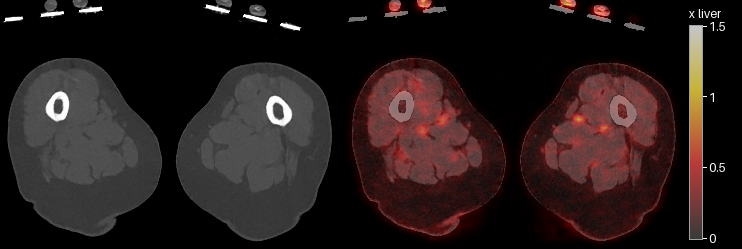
18F-FDG PET/CT, axial slice (bone window); left: CT; right: fused PET/CT.
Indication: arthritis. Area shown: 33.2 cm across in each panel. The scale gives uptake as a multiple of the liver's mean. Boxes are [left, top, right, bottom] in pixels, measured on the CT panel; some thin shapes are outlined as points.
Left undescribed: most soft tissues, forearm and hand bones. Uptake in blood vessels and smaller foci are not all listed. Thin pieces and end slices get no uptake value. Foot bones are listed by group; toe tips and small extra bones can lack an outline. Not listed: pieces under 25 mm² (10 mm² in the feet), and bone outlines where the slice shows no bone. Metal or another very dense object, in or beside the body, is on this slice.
Thighs.
On this slice:
Left femur: [265, 94, 292, 125]; about 0.2 x liver
Right femur: [46, 89, 69, 120]; about 0.2 x liver